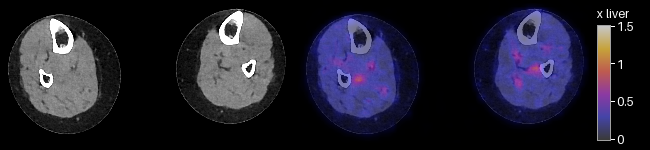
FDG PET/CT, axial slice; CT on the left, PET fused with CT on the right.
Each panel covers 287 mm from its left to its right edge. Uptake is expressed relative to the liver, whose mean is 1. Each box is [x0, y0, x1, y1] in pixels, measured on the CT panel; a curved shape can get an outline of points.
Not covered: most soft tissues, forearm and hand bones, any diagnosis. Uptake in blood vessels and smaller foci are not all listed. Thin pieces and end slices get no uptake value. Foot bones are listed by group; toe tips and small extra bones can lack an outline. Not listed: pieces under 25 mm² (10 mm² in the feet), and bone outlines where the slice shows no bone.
The slice passes through the lower legs.
Left fibula: [241, 58, 256, 77]. The right fibula is at [39, 69, 53, 88]. The left tibia is at [220, 10, 244, 45], mean uptake 0.1 times the liver's. Right tibia, [49, 18, 73, 54], mean uptake 0.1 times the liver's.